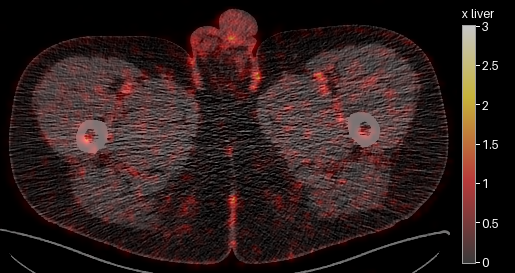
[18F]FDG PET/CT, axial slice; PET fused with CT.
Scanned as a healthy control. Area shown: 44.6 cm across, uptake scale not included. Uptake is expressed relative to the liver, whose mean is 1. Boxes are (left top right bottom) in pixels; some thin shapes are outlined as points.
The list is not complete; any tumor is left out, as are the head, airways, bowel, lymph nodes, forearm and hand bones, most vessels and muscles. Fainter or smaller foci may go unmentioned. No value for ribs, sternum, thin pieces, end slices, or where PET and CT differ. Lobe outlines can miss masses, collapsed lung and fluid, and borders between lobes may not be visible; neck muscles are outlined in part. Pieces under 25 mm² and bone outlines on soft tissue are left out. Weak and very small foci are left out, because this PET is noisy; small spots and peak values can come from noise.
Upper thighs.
[{"structure": "left gluteus maximus", "location": "(313 158 385 214)", "uptake": "mean uptake 0.2 times the liver's"}, {"structure": "right gluteus maximus", "location": "(74 169 150 223)", "uptake": "mean uptake 0.2 times the liver's"}, {"structure": "left femur", "location": "(347 112 379 147)", "uptake": "mean uptake 0.3 times the liver's"}, {"structure": "right femur", "location": "(76 119 107 153)", "uptake": "mean uptake 0.4 times the liver's"}]